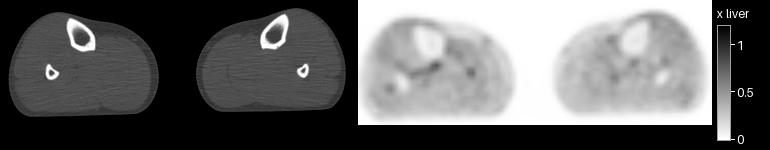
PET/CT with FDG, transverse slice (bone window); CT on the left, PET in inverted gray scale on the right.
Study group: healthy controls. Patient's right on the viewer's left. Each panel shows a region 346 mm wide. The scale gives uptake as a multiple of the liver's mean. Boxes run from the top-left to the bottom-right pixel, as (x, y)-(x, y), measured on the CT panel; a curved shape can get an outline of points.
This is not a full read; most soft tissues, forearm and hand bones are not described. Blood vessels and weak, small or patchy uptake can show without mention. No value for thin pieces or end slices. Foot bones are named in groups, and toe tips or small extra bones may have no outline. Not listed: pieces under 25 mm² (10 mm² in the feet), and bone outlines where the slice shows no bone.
Lower legs.
Left fibula: (296, 63)-(309, 78). Right fibula: (45, 63)-(59, 80). Left tibia, (259, 14)-(289, 50), mean uptake 0.1 times the liver's. Right tibia, (66, 18)-(96, 52), mean uptake 0.2 times the liver's.